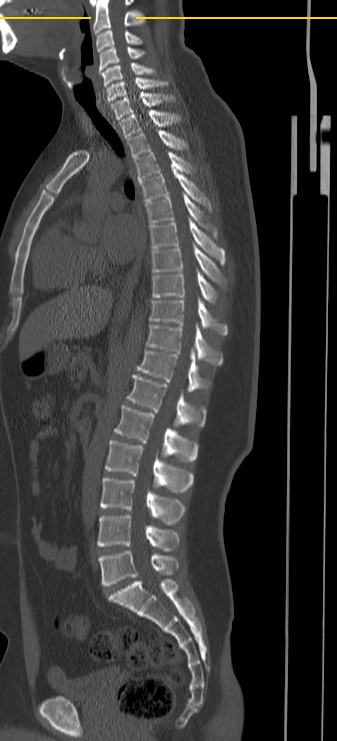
The yellow line on this side view shows where the following axial slice lies.
The line runs through the body of C2.
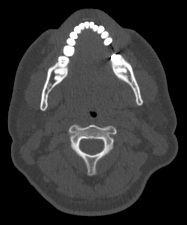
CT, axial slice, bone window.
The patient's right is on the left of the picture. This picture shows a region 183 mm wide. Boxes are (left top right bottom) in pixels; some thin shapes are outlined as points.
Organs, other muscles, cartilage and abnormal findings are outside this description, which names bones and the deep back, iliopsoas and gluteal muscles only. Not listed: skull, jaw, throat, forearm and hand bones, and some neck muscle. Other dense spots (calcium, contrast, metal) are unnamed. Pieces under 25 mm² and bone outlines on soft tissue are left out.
Structures:
- C2 vertebra: (68 124 115 174)